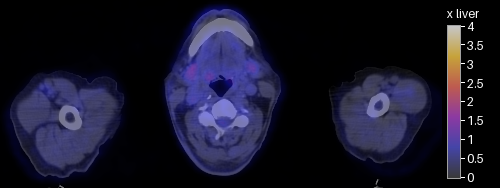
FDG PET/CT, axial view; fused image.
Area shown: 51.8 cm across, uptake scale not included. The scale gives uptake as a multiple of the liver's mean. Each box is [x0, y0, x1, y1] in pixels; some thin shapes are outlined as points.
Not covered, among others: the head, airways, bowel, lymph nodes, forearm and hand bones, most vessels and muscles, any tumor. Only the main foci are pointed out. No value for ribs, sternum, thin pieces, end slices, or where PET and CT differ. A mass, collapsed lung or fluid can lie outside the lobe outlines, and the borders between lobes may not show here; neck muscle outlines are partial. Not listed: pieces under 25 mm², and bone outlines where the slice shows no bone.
Level of the middle cervical spine.
Anatomy and uptake:
Left humerus: [367, 93, 389, 116]; mean uptake 0.4 times the liver's
Right humerus: [59, 106, 80, 129]; mean uptake 0.3 times the liver's
Cervical vertebrae (parts of two levels): outline 223,99 233,106 242,106 247,111 243,111 239,106 234,106 232,112 228,115 223,115 214,110 212,106 208,105 204,109 200,109 205,103 214,105 and [212, 110, 218, 116] and [229, 112, 234, 117] and [199, 113, 212, 124] and [235, 116, 246, 122] and [208, 121, 218, 129] and [235, 122, 246, 126] and [216, 132, 222, 138]